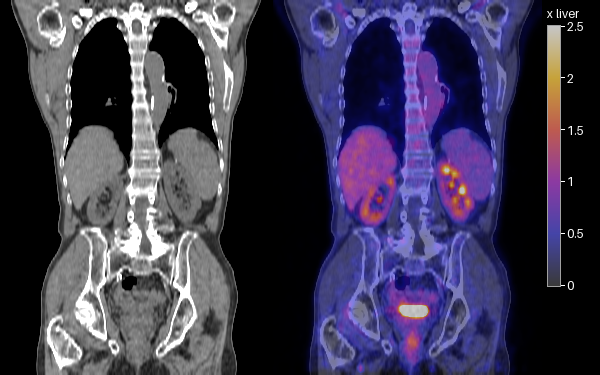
FDG PET/CT, coronal reformat; left: CT; right: fused PET/CT.
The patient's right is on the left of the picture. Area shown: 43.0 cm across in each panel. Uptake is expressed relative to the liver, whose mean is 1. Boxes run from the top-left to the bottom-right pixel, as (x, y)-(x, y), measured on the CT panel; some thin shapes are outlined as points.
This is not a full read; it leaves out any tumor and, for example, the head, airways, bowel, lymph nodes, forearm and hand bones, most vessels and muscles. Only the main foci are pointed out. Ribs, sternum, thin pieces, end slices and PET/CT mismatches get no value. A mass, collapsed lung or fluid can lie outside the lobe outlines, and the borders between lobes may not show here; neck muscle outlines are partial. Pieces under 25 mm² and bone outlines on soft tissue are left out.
The plane lies in the back part of the trunk.
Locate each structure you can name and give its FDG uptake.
[{"structure": "urinary bladder", "location": "(128, 309)-(146, 318)", "uptake": "peak above 2.5 times the liver's mean, the top of the scale"}, {"structure": "left kidney", "location": "(163, 162)-(200, 221)", "uptake": "mean uptake 1.4 times the liver's"}, {"structure": "right kidney", "location": "outline (116, 175) (121, 178) (119, 190) (113, 190) (112, 186) (104, 186) (102, 193) (96, 197) (95, 203) (97, 216) (105, 216) (109, 209) (114, 209) (113, 215) (107, 224) (92, 224) (89, 221) (89, 216) (86, 215) (86, 206) (89, 202) (90, 194) (103, 181) (115, 178)", "uptake": "mean uptake 1.3 times the liver's"}, {"structure": "liver", "location": "(66, 125)-(122, 208)", "uptake": "mean uptake on this slice 1.0 times the whole liver's mean"}, {"structure": "left lower lobe", "location": "outline (178, 87) (180, 91) (185, 91) (186, 94) (189, 94) (196, 103) (206, 106) (216, 143) (210, 140) (210, 134) (206, 130) (202, 130) (201, 127) (196, 127) (195, 124) (181, 124) (180, 127) (174, 127) (173, 130) (168, 131) (166, 136) (163, 137) (160, 146) (159, 131) (164, 124) (167, 112) (169, 122) (172, 115) (172, 91) (173, 105) (177, 105)", "uptake": "mean uptake 0.3 times the liver's"}, {"structure": "right lower lobe", "location": "(68, 62)-(131, 161)", "uptake": "mean uptake 0.3 times the liver's"}, {"structure": "left upper lobe", "location": "(150, 19)-(209, 108)", "uptake": "mean uptake 0.2 times the liver's"}, {"structure": "right upper lobe", "location": "(70, 19)-(128, 90)", "uptake": "mean uptake 0.2 times the liver's"}, {"structure": "spleen", "location": "(169, 128)-(218, 199)", "uptake": "mean uptake 0.7 times the liver's"}, {"structure": "aorta", "location": "(145, 53)-(168, 124)", "uptake": "mean uptake 0.8 times the liver's"}, {"structure": "left deep back muscles", "location": "(145, 0)-(154, 5)"}, {"structure": "right deep back muscles", "location": "(118, 0)-(127, 8)"}, {"structure": "left gluteus maximus", "location": "(215, 300)-(227, 327) and (197, 359)-(212, 374)"}, {"structure": "left gluteus medius", "location": "(191, 241)-(226, 311)", "uptake": "mean uptake 0.3 times the liver's"}, {"structure": "right gluteus medius", "location": "(47, 234)-(86, 315)", "uptake": "mean uptake 0.3 times the liver's"}, {"structure": "left gluteus minimus", "location": "(195, 297)-(201, 305)"}, {"structure": "right gluteus minimus", "location": "outline (84, 272) (85, 283) (83, 290) (75, 300) (70, 311) (65, 311) (66, 306) (69, 305) (75, 293) (78, 281)"}, {"structure": "left psoas", "location": "(161, 191)-(166, 211)"}, {"structure": "right psoas", "location": "(114, 194)-(124, 227)", "uptake": "mean uptake 0.3 times the liver's"}, {"structure": "left ilium, acetabulum and ischium", "location": "outline (185, 231) (195, 231) (197, 234) (187, 250) (189, 293) (190, 299) (193, 300) (193, 305) (195, 306) (196, 315) (193, 324) (187, 328) (180, 343) (172, 346) (159, 358) (155, 352) (156, 347) (161, 341) (166, 340) (180, 299) (180, 291) (177, 286) (174, 286) (173, 281) (178, 247)", "uptake": "mean uptake 0.3 times the liver's"}, {"structure": "right ilium, acetabulum and ischium", "location": "(76, 228)-(106, 340)", "uptake": "mean uptake 0.3 times the liver's"}, {"structure": "right inferior pubic (ischiopubic) ramus and ischium", "location": "(108, 341)-(118, 352)"}, {"structure": "sacrum", "location": "(106, 244)-(173, 283)", "uptake": "mean uptake 0.4 times the liver's"}, {"structure": "left clavicle", "location": "(185, 0)-(196, 11)"}, {"structure": "right clavicle", "location": "(79, 9)-(91, 18)"}, {"structure": "right femur", "location": "(47, 316)-(80, 368) and (75, 309)-(88, 324)", "uptake": "mean uptake 0.2 times the liver's"}, {"structure": "left humerus", "location": "(213, 0)-(234, 27)", "uptake": "mean uptake 0.2 times the liver's"}, {"structure": "right humerus", "location": "(37, 6)-(62, 40)", "uptake": "mean uptake 0.3 times the liver's"}, {"structure": "left scapula", "location": "(193, 9)-(228, 49) and (224, 62)-(232, 108) and (214, 0)-(218, 2)", "uptake": "mean uptake 0.3 times the liver's"}, {"structure": "right scapula", "location": "(49, 25)-(65, 46) and (72, 16)-(81, 27) and (52, 3)-(57, 8)", "uptake": "mean uptake 0.4 times the liver's"}, {"structure": "vertebrae (parts of 17 levels)", "location": "(130, 3)-(143, 8) and (113, 6)-(160, 21) and (125, 22)-(135, 36) and (139, 22)-(148, 36) and (129, 37)-(147, 52) and (130, 53)-(144, 65) and (131, 66)-(143, 77) and (133, 78)-(143, 90) and (133, 91)-(146, 105) and (133, 106)-(149, 121) and (132, 122)-(154, 136) and (132, 137)-(157, 152) and (129, 156)-(160, 171) and (129, 175)-(158, 193) and (129, 191)-(139, 205) and (147, 194)-(154, 202) and (147, 206)-(160, 218) and (128, 212)-(133, 221) and (115, 222)-(140, 243) and (147, 222)-(171, 240) and (151, 234)-(167, 249) and (115, 237)-(138, 249)", "uptake": "mean uptake 0.7 times the liver's"}, {"structure": "right ribs", "location": "outline (105, 9) (113, 9) (114, 15) (108, 15) (107, 18) (101, 18) (100, 21) (97, 21) (96, 24) (87, 31) (87, 33) (84, 33) (90, 22) (92, 22) (96, 16) (100, 16) (101, 12) (104, 12) and (117, 25)-(125, 30) and (124, 34)-(125, 40) and (73, 47)-(77, 58) and (68, 69)-(72, 77) and (66, 84)-(69, 93) and (66, 100)-(71, 108) and (67, 119)-(70, 127) and (64, 137)-(67, 149) and (60, 156)-(63, 168) and (63, 175)-(66, 186) and (67, 194)-(70, 202)"}, {"structure": "left ribs", "location": "outline (161, 9) (171, 9) (172, 12) (176, 12) (177, 16) (182, 16) (184, 21) (187, 22) (188, 27) (186, 27) (182, 21) (178, 21) (177, 18) (173, 18) (172, 15) (162, 15) and (150, 22)-(156, 27) and (149, 34)-(151, 40) and (198, 41)-(203, 49) and (205, 56)-(209, 68) and (207, 72)-(212, 80) and (209, 87)-(213, 96) and (210, 103)-(213, 115) and (213, 119)-(217, 130) and (218, 141)-(222, 149) and (221, 159)-(223, 171) and (218, 184)-(220, 193)"}]
On PET there is increased uptake at (126, 306)-(154, 318), in or next to the urinary bladder (peak above 2.5 times the liver's mean, the top of the scale). Increased uptake in or close to the left kidney lies at (170, 166)-(176, 171), (180, 172)-(182, 174) and (186, 187)-(191, 193); brightest of these: peak above 2.5 times the liver's mean, the top of the scale.